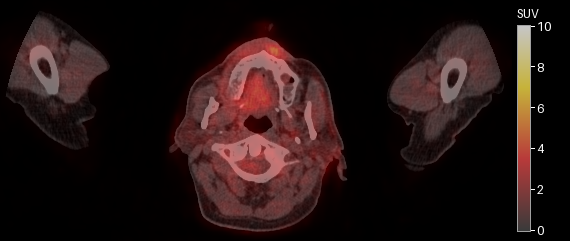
18F-FDG PET/CT, transverse slice; fused image.
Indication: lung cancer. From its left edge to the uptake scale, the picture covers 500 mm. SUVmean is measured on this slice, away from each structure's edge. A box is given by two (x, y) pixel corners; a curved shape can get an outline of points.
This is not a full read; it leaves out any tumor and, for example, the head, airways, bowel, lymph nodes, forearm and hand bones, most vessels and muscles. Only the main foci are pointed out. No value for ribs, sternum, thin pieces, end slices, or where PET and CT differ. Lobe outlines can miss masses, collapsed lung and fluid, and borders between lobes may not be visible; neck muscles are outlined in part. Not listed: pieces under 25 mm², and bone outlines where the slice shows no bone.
Level of the upper cervical spine.
Left humerus, (441, 56)-(466, 102), SUVmean about 0.6. Right humerus, (30, 44)-(58, 93), SUVmean about 0.7. Cervical vertebrae (parts of two levels), outline (255, 134) (288, 151) (282, 158) (282, 166) (267, 181) (246, 180) (222, 155) (212, 150) (214, 144) (234, 144) and (249, 144)-(260, 155), SUVmean about 1.9.
There is a focus of increased uptake at the level of the upper neck, over 4 cm in front of the spine (peak SUV 4.8 in this picture), at (266, 45)-(281, 57). A focus of increased uptake lies at the level of the upper neck, near the midline, in front of the spine, at (237, 79)-(268, 109); peak SUV 4.1 in this picture.